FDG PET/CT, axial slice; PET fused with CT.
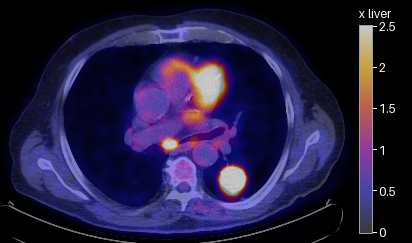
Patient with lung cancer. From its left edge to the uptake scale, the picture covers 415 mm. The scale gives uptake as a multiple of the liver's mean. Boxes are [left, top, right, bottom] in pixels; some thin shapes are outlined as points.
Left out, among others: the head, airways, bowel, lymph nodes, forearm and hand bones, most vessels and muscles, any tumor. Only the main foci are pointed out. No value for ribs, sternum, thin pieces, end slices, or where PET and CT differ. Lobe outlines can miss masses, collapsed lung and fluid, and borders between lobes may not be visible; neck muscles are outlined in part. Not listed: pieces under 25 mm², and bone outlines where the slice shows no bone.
The slice passes through the chest.
[{"structure": "left lower lobe", "location": "[204, 139, 283, 201]", "uptake": "mean uptake 0.2 times the liver's"}, {"structure": "right lower lobe", "location": "[90, 153, 167, 206]", "uptake": "mean uptake 0.3 times the liver's"}, {"structure": "right middle lobe", "location": "[76, 99, 95, 126] and [154, 45, 164, 57]"}, {"structure": "left upper lobe", "location": "[190, 43, 286, 151]", "uptake": "mean uptake 0.2 times the liver's"}, {"structure": "right upper lobe", "location": "[64, 45, 160, 178]", "uptake": "mean uptake 0.2 times the liver's"}, {"structure": "myocardium", "location": "[195, 68, 217, 98]", "uptake": "peak over 2.5 x liver, where the scale ends"}, {"structure": "right ventricle", "location": "[155, 59, 193, 89]", "uptake": "mean uptake 1.2 times the liver's"}, {"structure": "aorta", "location": "[136, 88, 168, 117] and [192, 142, 218, 166]", "uptake": "mean uptake 0.7 times the liver's"}, {"structure": "pulmonary artery", "location": "[135, 120, 178, 143] and [171, 86, 186, 101] and [222, 138, 229, 149]", "uptake": "mean uptake 0.7 times the liver's"}, {"structure": "left deep back muscles", "location": "[187, 200, 215, 216]", "uptake": "mean uptake 0.7 times the liver's"}, {"structure": "right deep back muscles", "location": "[153, 201, 179, 219]", "uptake": "mean uptake 0.4 times the liver's"}, {"structure": "left scapula", "location": "outline 314,132 318,132 318,139 307,147 297,167 284,178 285,173 293,168 300,160 305,150 306,141"}, {"structure": "right scapula", "location": "outline 40,159 49,161 67,186 81,192 87,198 83,198 67,188 52,170 40,167 38,164"}, {"structure": "sternum", "location": "[155, 28, 184, 42]"}, {"structure": "vertebrae (parts of two levels)", "location": "[166, 158, 206, 201] and [181, 201, 186, 209]", "uptake": "mean uptake 0.9 times the liver's"}, {"structure": "right ribs", "location": "[64, 61, 82, 95] and outline 61,138 65,140 82,175 83,183 91,193 83,187 71,170 63,153"}, {"structure": "left ribs", "location": "[264, 55, 281, 77] and [286, 97, 293, 124] and outline 285,157 274,183 256,203 245,208 232,208 223,204 243,202 252,197 267,183"}]
Focal uptake in the left lung field, in or next to the left lower lobe, at [217, 164, 247, 196]: peak over 2.5 x liver, where the scale ends. Focal uptake in the chest, near the midline, next to the pulmonary artery, at [161, 138, 178, 150]: peak over 2.5 x liver, where the scale ends. There is a focus of increased uptake in the chest, near the midline, next to the aorta (peak uptake 1.5 times the liver's mean), at [191, 138, 196, 144].